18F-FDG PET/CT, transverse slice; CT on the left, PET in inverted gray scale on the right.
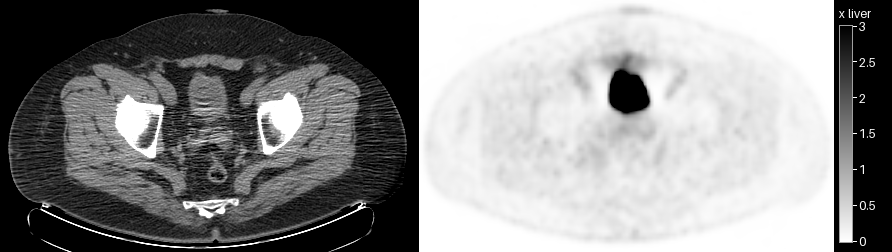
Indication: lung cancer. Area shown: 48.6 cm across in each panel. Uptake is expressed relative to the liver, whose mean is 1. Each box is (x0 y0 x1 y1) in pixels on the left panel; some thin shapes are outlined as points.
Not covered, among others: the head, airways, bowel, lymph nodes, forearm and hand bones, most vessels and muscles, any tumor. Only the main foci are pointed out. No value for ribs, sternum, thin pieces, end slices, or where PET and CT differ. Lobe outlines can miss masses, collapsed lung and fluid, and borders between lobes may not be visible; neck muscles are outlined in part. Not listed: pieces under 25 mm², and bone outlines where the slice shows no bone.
Pelvis.
Urinary bladder, (189 73 226 119), peak above 3 times the liver's mean, the top of the scale. Left external iliac or femoral artery: (252 77 265 88). The right external iliac or femoral artery is at (149 73 161 83). Left external iliac or femoral vein: (240 85 255 105). The right external iliac or femoral vein is at (156 78 175 105). Left gluteus maximus outline 348,151 349,164 338,175 285,200 259,216 246,218 237,214 241,205 271,179: mean uptake 0.3 times the liver's. The right gluteus maximus is at outline 70,148 97,167 124,172 159,187 178,203 188,217 186,221 168,220 79,181 68,169, mean uptake 0.3 times the liver's. Left gluteus medius (283 94 354 164): mean uptake 0.3 times the liver's. Right gluteus medius (62 94 109 164): mean uptake 0.4 times the liver's. The left gluteus minimus is at (289 91 322 149), mean uptake 0.3 times the liver's. Right gluteus minimus, outline 100,101 105,103 115,129 130,150 116,147 98,126 95,114, mean uptake 0.4 times the liver's. Left iliopsoas (258 68 319 99): mean uptake 0.3 times the liver's. Right iliopsoas (107 71 156 102): mean uptake 0.3 times the liver's. The left ilium and acetabulum are at (257 93 301 153), mean uptake 0.2 times the liver's. Right ilium and acetabulum (116 96 162 157): mean uptake 0.2 times the liver's. The sacrum is at (183 199 238 217).